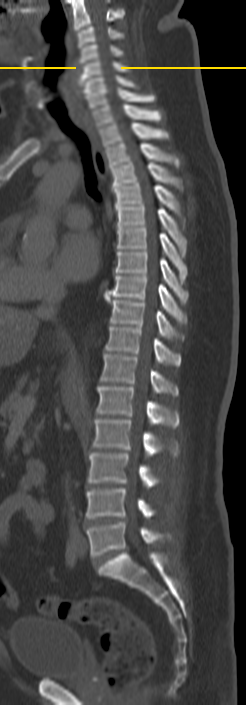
The yellow line on this side view shows where the following axial slice lies.
Level: C5.
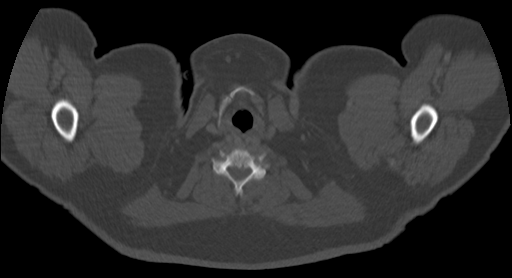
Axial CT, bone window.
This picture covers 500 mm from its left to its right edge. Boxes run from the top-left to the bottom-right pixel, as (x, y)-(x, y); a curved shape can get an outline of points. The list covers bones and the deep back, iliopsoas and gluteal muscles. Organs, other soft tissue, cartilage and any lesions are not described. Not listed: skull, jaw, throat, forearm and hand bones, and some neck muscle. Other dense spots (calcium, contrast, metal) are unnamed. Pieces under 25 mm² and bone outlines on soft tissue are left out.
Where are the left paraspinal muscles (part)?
At (246, 182)-(270, 203).
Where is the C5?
Outline (220, 150) (224, 154) (234, 150) (247, 151) (253, 156) (255, 165) (268, 166) (262, 177) (246, 181) (240, 187) (242, 192) (237, 193) (234, 182) (214, 170) (212, 159) (226, 160) (225, 155) (221, 157) and (257, 154)-(265, 161).
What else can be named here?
Right humerus: (52, 99)-(78, 142)
Left humerus: (409, 104)-(437, 144)